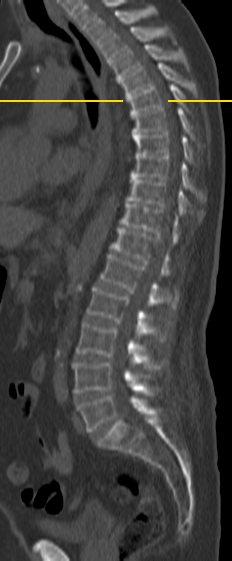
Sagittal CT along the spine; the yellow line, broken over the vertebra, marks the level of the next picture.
The line runs through the body of T6.
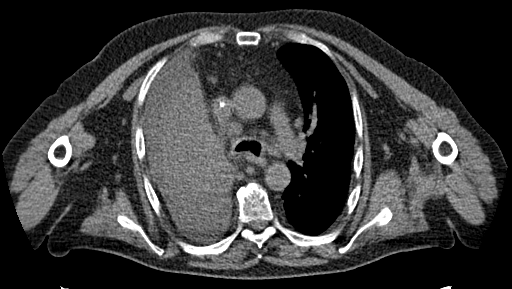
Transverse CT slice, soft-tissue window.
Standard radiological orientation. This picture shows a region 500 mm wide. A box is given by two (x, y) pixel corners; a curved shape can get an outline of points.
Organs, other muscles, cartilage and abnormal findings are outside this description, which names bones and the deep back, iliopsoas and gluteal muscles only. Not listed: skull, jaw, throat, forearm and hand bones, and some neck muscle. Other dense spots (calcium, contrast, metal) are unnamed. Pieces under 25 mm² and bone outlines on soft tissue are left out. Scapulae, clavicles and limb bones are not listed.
Anatomy:
- T6 vertebra: (239, 184)-(272, 222) and (241, 230)-(275, 246)
- Part of T7: (265, 227)-(272, 231)
- Left 3rd rib: (300, 36)-(331, 55)
- Left 4th rib: (354, 96)-(360, 137)
- Left 5th rib: (354, 150)-(362, 177)
- Left 6th rib: (348, 187)-(359, 214)
- Left 7th rib: outline (274, 222) (303, 236) (319, 238) (332, 233) (336, 235) (330, 241) (302, 245) (292, 241) (276, 227)
- Right 4th rib: (138, 62)-(163, 104)
- Right 5th rib: (137, 130)-(143, 160)
- Right 6th rib: (144, 179)-(159, 215)
- Right 7th rib: outline (239, 224) (240, 230) (222, 251) (194, 254) (186, 251) (181, 244) (192, 247) (214, 245) (233, 234)
- Sternum: (237, 32)-(259, 44)
- Left deep back muscles: (266, 238)-(297, 258)
- Right deep back muscles: (223, 241)-(254, 261)